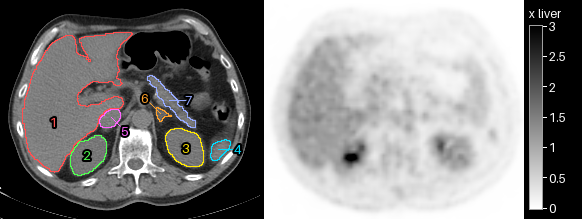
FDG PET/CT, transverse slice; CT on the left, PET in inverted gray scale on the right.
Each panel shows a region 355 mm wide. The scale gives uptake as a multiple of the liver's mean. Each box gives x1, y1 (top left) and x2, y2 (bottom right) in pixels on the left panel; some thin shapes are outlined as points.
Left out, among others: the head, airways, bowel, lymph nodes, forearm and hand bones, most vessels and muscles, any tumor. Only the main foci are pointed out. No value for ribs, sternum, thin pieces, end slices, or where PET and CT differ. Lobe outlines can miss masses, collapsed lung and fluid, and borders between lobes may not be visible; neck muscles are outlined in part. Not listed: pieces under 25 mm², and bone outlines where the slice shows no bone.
Abdomen.
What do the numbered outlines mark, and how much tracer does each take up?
1: liver, mean uptake on this slice 1.1 times the whole liver's mean
2: right kidney, mean uptake 1.8 times the liver's
3: left kidney, mean uptake 1.3 times the liver's
4: spleen
5: inferior vena cava, mean uptake 0.8 times the liver's
6: left adrenal gland
7: pancreas
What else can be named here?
Right adrenal gland: x1=102 y1=128 x2=108 y2=131
Stomach: x1=118 y1=30 x2=191 y2=73; mean uptake 0.2 times the liver's
Aorta: x1=132 y1=109 x2=152 y2=127; mean uptake 0.8 times the liver's
Portal and splenic vein: x1=78 y1=92 x2=114 y2=104 and x1=155 y1=97 x2=164 y2=106
Left deep back muscles: x1=141 y1=173 x2=192 y2=195; mean uptake 0.4 times the liver's
Right deep back muscles: x1=76 y1=177 x2=132 y2=198; mean uptake 0.3 times the liver's
Vertebra: outline 127,132 139,133 150,142 149,160 163,170 156,170 153,173 154,176 148,172 139,173 137,192 133,173 127,172 120,177 117,173 109,173 120,163 119,145 121,138; mean uptake 0.6 times the liver's
Right ribs: x1=31 y1=55 x2=36 y2=63 and x1=19 y1=84 x2=26 y2=96 and x1=17 y1=122 x2=22 y2=136 and x1=37 y1=166 x2=50 y2=175 and x1=82 y1=179 x2=95 y2=185
Left ribs: x1=221 y1=55 x2=229 y2=67 and x1=231 y1=80 x2=237 y2=91 and x1=239 y1=113 x2=243 y2=126 and x1=222 y1=151 x2=233 y2=163 and x1=185 y1=175 x2=202 y2=179
On PET there is increased uptake at x1=79 y1=152 x2=94 y2=163 and x1=96 y1=146 x2=98 y2=149, in or next to the right kidney (brightest of these: peak over 3 x liver, where the scale ends).